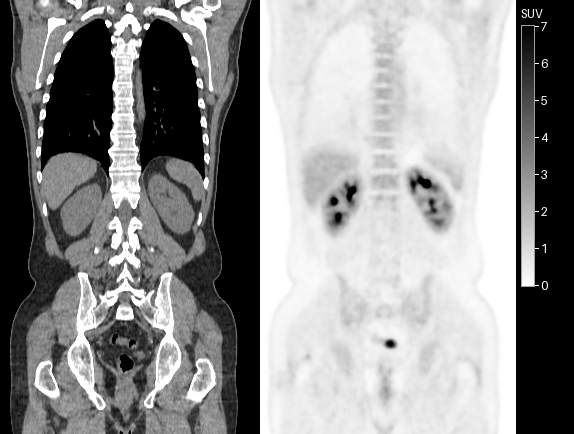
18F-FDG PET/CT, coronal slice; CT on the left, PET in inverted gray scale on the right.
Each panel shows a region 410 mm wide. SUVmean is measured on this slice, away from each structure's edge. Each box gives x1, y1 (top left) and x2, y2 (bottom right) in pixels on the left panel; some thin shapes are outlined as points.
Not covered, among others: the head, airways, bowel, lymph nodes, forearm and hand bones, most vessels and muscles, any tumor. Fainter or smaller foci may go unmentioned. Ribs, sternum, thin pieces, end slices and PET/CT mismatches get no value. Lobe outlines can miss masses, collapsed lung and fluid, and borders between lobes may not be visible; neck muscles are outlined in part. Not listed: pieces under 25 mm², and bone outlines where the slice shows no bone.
The plane lies in the back part of the trunk.
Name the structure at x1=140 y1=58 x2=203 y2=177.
Left lower lobe, SUVmean 0.6.
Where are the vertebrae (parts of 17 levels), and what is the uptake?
At x1=126 y1=3 x2=132 y2=11 and x1=107 y1=7 x2=113 y2=13 and x1=143 y1=7 x2=150 y2=15 and x1=118 y1=14 x2=137 y2=25 and x1=114 y1=24 x2=125 y2=34 and x1=132 y1=24 x2=140 y2=34 and x1=113 y1=38 x2=135 y2=55 and x1=115 y1=56 x2=133 y2=71 and x1=113 y1=70 x2=131 y2=85 and x1=113 y1=86 x2=132 y2=100 and x1=113 y1=101 x2=132 y2=116 and x1=111 y1=117 x2=134 y2=132 and x1=110 y1=135 x2=136 y2=149 and x1=108 y1=154 x2=139 y2=169 and x1=110 y1=173 x2=139 y2=191 and x1=112 y1=194 x2=138 y2=207 and x1=108 y1=217 x2=121 y2=244 and x1=128 y1=217 x2=141 y2=246 and x1=111 y1=234 x2=115 y2=247 and x1=133 y1=234 x2=139 y2=251 and x1=113 y1=243 x2=136 y2=265 and x1=94 y1=247 x2=98 y2=253 and x1=108 y1=259 x2=112 y2=263 and x1=136 y1=259 x2=139 y2=267 and x1=116 y1=264 x2=132 y2=281 and outline 124,280 126,280 131,289 141,290 142,293 137,296 134,295 130,289 119,289 114,295 107,295 109,290 114,290 120,287; SUVmean 1.7.
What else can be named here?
Left gluteus maximus: x1=203 y1=315 x2=219 y2=358; SUVmean 0.7
Left psoas: x1=140 y1=194 x2=159 y2=230; SUVmean 0.6
Right gluteus medius: x1=52 y1=275 x2=79 y2=328; SUVmean 0.7
Right scapula: outline 52,12 56,16 65,19 65,23 55,27 48,35 37,77 39,82 37,88 37,73 48,34 48,17; SUVmean 0.6
Right ribs: x1=81 y1=9 x2=102 y2=20 and x1=105 y1=21 x2=110 y2=27 and x1=63 y1=33 x2=72 y2=43 and x1=111 y1=35 x2=115 y2=43 and x1=54 y1=54 x2=59 y2=64 and x1=47 y1=75 x2=52 y2=85 and x1=43 y1=94 x2=48 y2=102 and x1=40 y1=110 x2=44 y2=120 and x1=38 y1=128 x2=42 y2=137 and x1=36 y1=147 x2=39 y2=156 and x1=37 y1=171 x2=40 y2=183 and x1=43 y1=205 x2=45 y2=214
Right clavicle: x1=66 y1=0 x2=80 y2=8
Right humerus: x1=38 y1=0 x2=48 y2=6
Right ilium, acetabulum and ischium: outline 78,273 85,273 95,301 90,310 93,326 83,331 83,337 89,346 92,360 92,391 100,395 101,400 104,402 102,408 96,407 90,395 81,386 68,365 68,350 77,337 76,322 80,302; SUVmean 1.1
Left ribs: x1=152 y1=9 x2=176 y2=20 and x1=143 y1=24 x2=148 y2=29 and x1=183 y1=33 x2=191 y2=44 and x1=136 y1=38 x2=140 y2=46 and x1=191 y1=58 x2=197 y2=65 and x1=197 y1=79 x2=201 y2=88 and x1=198 y1=100 x2=203 y2=107 and x1=201 y1=117 x2=206 y2=127 and x1=203 y1=135 x2=207 y2=144 and x1=204 y1=154 x2=208 y2=163 and x1=204 y1=178 x2=207 y2=188 and x1=197 y1=213 x2=200 y2=225
Left gluteus medius: x1=170 y1=278 x2=209 y2=356; SUVmean 0.7
Spleen: x1=166 y1=159 x2=203 y2=200; SUVmean 1.2
Left scapula: outline 196,5 200,5 203,9 211,14 207,16 204,21 206,46 209,58 211,90 209,88 208,59 204,37 197,27 194,27 193,25 185,22 181,16 182,9 186,12 189,12; SUVmean 0.9
Left ilium, acetabulum and ischium: outline 163,273 171,273 168,282 168,296 172,317 171,337 178,346 180,361 170,379 164,386 156,390 151,407 145,407 145,395 155,389 157,353 160,343 165,337 165,331 155,326 158,312 155,299; SUVmean 1.1
Left kidney: x1=148 y1=173 x2=193 y2=233; SUVmean 4.0
Left clavicle: x1=175 y1=0 x2=190 y2=8
Right deep back muscles: x1=87 y1=261 x2=117 y2=289 and x1=106 y1=0 x2=124 y2=18 and x1=105 y1=252 x2=110 y2=254; SUVmean 0.6
Right kidney: x1=61 y1=184 x2=101 y2=235; SUVmean 4.2
Sacrum: x1=132 y1=290 x2=157 y2=326 and x1=92 y1=296 x2=116 y2=326 and x1=116 y1=306 x2=132 y2=319; SUVmean 1.2
Right femur: x1=35 y1=360 x2=58 y2=398; SUVmean 0.5
Right lower lobe: x1=41 y1=70 x2=112 y2=172; SUVmean 0.6
Aorta: x1=134 y1=66 x2=145 y2=123
Right gluteus maximus: x1=28 y1=313 x2=49 y2=363; SUVmean 0.6
Left femur: x1=187 y1=359 x2=214 y2=401; SUVmean 0.5
Left upper lobe: x1=140 y1=19 x2=198 y2=111; SUVmean 0.3
Liver: x1=42 y1=154 x2=95 y2=209; SUVmean 1.8
Right psoas: x1=93 y1=196 x2=110 y2=237; SUVmean 0.8
Left humerus: x1=202 y1=0 x2=220 y2=13; SUVmean 0.4
Left deep back muscles: x1=133 y1=250 x2=166 y2=277 and x1=132 y1=0 x2=148 y2=16; SUVmean 0.6
Right upper lobe: x1=51 y1=19 x2=112 y2=92; SUVmean 0.3
Increased uptake in or close to the left kidney lies at x1=150 y1=173 x2=176 y2=191, x1=168 y1=198 x2=176 y2=212 and x1=174 y1=220 x2=181 y2=225; highest among them: peak above SUV 7, the top of the scale. On PET there is increased uptake at x1=68 y1=196 x2=77 y2=205, x1=71 y1=212 x2=83 y2=225 and x1=84 y1=182 x2=96 y2=204, in or next to the right kidney (brightest of these: peak above SUV 7, the top of the scale).
There is increased uptake outside the named organs at x1=125 y1=339 x2=134 y2=347 (peak above SUV 7, the top of the scale).